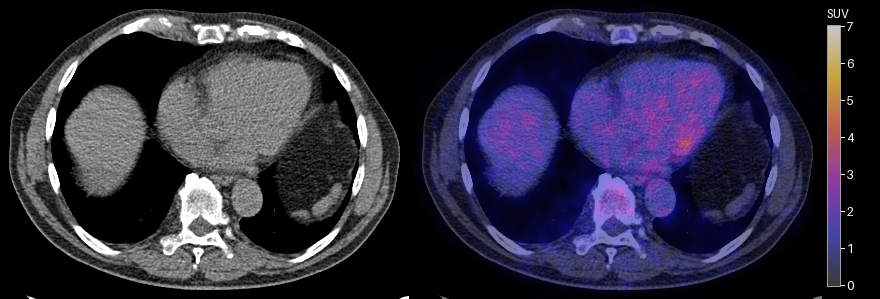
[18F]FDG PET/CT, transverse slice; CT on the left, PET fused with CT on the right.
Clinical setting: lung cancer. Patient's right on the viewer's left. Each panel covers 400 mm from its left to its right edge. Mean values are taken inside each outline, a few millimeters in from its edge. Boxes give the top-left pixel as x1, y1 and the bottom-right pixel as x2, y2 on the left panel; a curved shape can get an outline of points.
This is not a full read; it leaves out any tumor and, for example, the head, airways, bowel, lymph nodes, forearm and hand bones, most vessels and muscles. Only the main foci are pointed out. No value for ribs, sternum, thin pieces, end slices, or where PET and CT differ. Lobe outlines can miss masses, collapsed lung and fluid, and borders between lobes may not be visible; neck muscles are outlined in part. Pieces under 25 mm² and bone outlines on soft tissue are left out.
Lower chest and upper abdomen.
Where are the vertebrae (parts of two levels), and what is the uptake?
At x1=161 y1=181 x2=233 y2=257 and x1=194 y1=247 x2=202 y2=262; mean SUV 2.0.
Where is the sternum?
At x1=196 y1=26 x2=223 y2=43.
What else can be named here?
Right ribs: x1=58 y1=64 x2=76 y2=91 and x1=46 y1=109 x2=54 y2=140 and x1=49 y1=166 x2=59 y2=192 and outline 75,227 79,227 109,249 119,252 107,254 97,251 78,234
Lower lobe of the right lung: outline 57,121 63,121 62,140 63,146 68,153 69,160 73,163 73,171 71,174 73,175 74,182 77,186 84,190 85,202 88,208 90,206 93,208 102,207 108,214 112,212 107,209 112,208 112,211 116,213 120,210 118,208 120,206 133,199 134,195 139,191 137,189 141,183 142,174 145,168 144,166 150,149 154,148 153,146 186,169 174,177 174,174 172,173 170,179 166,182 163,182 163,179 159,175 157,175 153,180 152,182 157,182 159,186 156,197 157,198 162,193 163,188 163,191 167,194 170,200 164,213 162,216 158,217 159,220 155,225 153,225 154,222 150,223 148,217 151,216 147,212 154,216 154,212 157,208 163,210 166,207 161,196 159,200 161,202 159,204 145,204 145,207 142,209 142,217 137,215 136,211 133,214 134,217 129,224 131,226 134,224 142,224 142,231 145,233 143,236 140,238 132,237 130,239 128,237 125,239 120,236 118,240 108,239 109,242 107,242 106,240 92,236 80,225 64,197 63,190 61,189 60,178 58,177 57,169 55,168 54,155 52,154 52,136 54,135 55,124; mean SUV 0.5
Right atrium: x1=157 y1=84 x2=202 y2=154; mean SUV 1.6
Left atrium: x1=198 y1=141 x2=251 y2=168; mean SUV 1.6
Heart muscle: outline 281,63 299,64 308,73 310,100 285,146 270,160 258,162 255,156 271,145 301,99 306,85 303,76 294,69 281,72 260,87 250,108 239,119 227,122 223,113 237,99 247,81; mean SUV 2.2
Left paraspinal muscles: x1=201 y1=250 x2=259 y2=276; mean SUV 0.8
Liver: x1=66 y1=89 x2=142 y2=188; mean SUV 1.9
Left ventricle: x1=223 y1=70 x2=305 y2=157; mean SUV 2.1
Lower lobe of the left lung: x1=241 y1=209 x2=316 y2=249 and x1=259 y1=177 x2=270 y2=196 and x1=352 y1=121 x2=357 y2=142 and x1=334 y1=200 x2=346 y2=220 and x1=324 y1=93 x2=328 y2=100 and x1=352 y1=166 x2=356 y2=177
Spleen: outline 334,186 339,186 340,189 333,202 325,211 317,214 314,212 312,209 314,204 322,200 324,196 330,195 and x1=298 y1=210 x2=305 y2=216
Right paraspinal muscles: x1=138 y1=249 x2=191 y2=274; mean SUV 0.7
Middle lobe of the right lung: x1=57 y1=33 x2=208 y2=123; mean SUV 0.5
Left ribs: x1=290 y1=35 x2=303 y2=46 and x1=334 y1=66 x2=350 y2=91 and x1=358 y1=116 x2=365 y2=146 and x1=352 y1=167 x2=362 y2=195 and x1=226 y1=228 x2=232 y2=237 and x1=291 y1=230 x2=337 y2=262
Right ventricle: x1=192 y1=55 x2=280 y2=112; mean SUV 1.4
Upper lobe of the left lung: x1=323 y1=73 x2=354 y2=126
Aorta: x1=232 y1=180 x2=262 y2=217; mean SUV 1.6